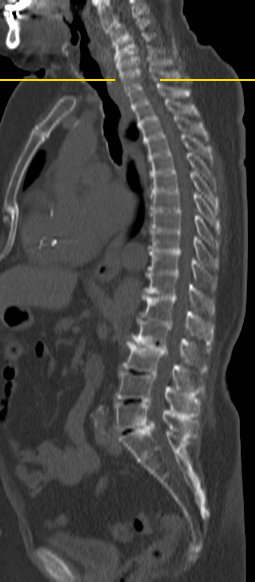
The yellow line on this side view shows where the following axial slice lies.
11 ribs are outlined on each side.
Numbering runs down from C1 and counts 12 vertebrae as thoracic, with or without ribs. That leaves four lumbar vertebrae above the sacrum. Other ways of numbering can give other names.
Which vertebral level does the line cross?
The line crosses the C7 vertebral body.
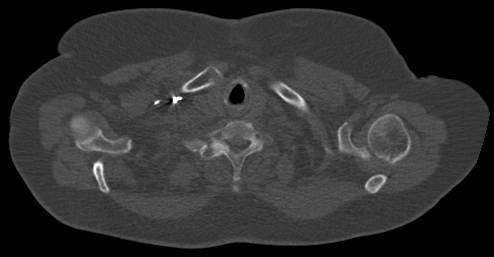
Transverse CT slice, bone window.
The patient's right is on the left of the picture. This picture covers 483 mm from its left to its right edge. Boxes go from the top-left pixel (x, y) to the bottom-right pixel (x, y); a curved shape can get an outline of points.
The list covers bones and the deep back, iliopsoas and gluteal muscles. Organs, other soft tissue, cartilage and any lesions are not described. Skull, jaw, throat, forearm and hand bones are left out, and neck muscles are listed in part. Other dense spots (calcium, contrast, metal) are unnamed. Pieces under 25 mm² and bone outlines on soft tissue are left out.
C7 vertebra at outline (231, 121) (251, 123) (257, 138) (264, 134) (273, 138) (259, 151) (243, 158) (237, 180) (234, 180) (231, 161) (220, 153) (221, 146) (223, 143) (234, 154) (240, 154) (251, 145) (251, 141) (233, 137) (221, 139) (220, 131) (213, 135) (213, 139) (208, 136). Part of T1: (200, 140) to (222, 159). The right 1st rib is at (185, 140) to (206, 151). Left clavicle: outline (274, 81) (281, 82) (296, 92) (305, 102) (309, 115) (277, 93) (271, 87) and (326, 147) to (339, 155). The right clavicle is at (179, 66) to (220, 93). Left humerus at (366, 113) to (411, 164). Right humerus at (69, 114) to (95, 137). The left scapula is at (336, 124) to (375, 161) and (365, 174) to (386, 193). Right scapula at outline (94, 127) (109, 139) (126, 137) (131, 141) (127, 151) (107, 155) (103, 160) (107, 192) (99, 188) (92, 172) (98, 155) (80, 149) (75, 143) (75, 138) (85, 136). Left deep back muscles: (243, 156) to (269, 186). The right deep back muscles are at (202, 158) to (229, 185).